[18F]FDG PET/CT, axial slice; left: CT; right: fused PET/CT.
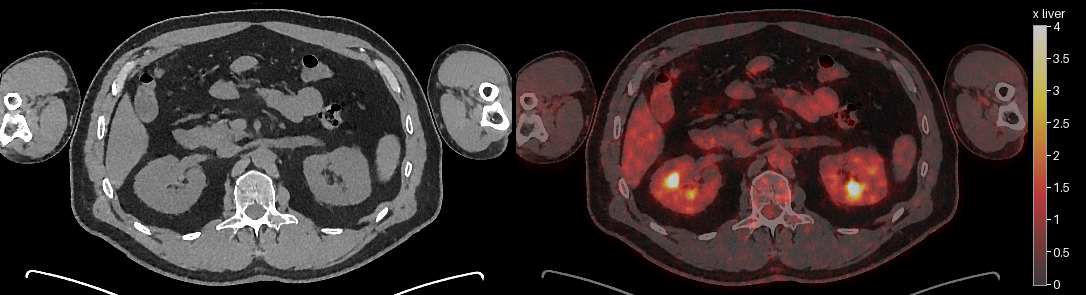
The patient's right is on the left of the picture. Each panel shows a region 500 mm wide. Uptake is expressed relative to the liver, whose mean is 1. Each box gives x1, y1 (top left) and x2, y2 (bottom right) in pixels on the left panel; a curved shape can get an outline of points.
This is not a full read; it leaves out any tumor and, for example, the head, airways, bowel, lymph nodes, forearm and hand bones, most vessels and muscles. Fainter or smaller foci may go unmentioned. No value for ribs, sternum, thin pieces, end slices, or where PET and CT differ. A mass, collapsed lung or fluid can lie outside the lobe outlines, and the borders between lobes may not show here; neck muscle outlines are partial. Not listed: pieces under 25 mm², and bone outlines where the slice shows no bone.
Abdomen.
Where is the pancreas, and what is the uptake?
At x1=201 y1=120 x2=244 y2=148; about 0.6 x liver.
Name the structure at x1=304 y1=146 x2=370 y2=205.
Left kidney, about 1.5 x liver.
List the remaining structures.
Left ribs: x1=406 y1=116 x2=411 y2=134 and x1=405 y1=162 x2=411 y2=177 and x1=375 y1=209 x2=387 y2=221 and x1=321 y1=229 x2=341 y2=234
Liver: x1=106 y1=95 x2=146 y2=186; mean uptake on this slice 1.1 times the whole liver's mean
Right kidney: x1=133 y1=155 x2=203 y2=213; about 1.6 x liver
Vertebra: outline 250,171 271,178 277,213 291,215 297,222 282,223 278,228 262,223 257,237 249,225 238,225 235,229 232,226 216,228 235,216 233,190 236,180; about 0.7 x liver
Left paraspinal muscles: x1=261 y1=226 x2=356 y2=265; about 0.2 x liver
Aorta: x1=252 y1=146 x2=274 y2=166; about 0.9 x liver
Spleen: x1=378 y1=135 x2=400 y2=177; about 0.6 x liver
Right paraspinal muscles: x1=163 y1=232 x2=251 y2=268; about 0.2 x liver
IVC: x1=216 y1=143 x2=238 y2=157; about 0.7 x liver
Right psoas muscle: x1=224 y1=199 x2=230 y2=209
Right ribs: x1=98 y1=118 x2=103 y2=138 and x1=103 y1=179 x2=113 y2=198 and x1=135 y1=222 x2=150 y2=234 and x1=182 y1=232 x2=200 y2=239
On PET there is increased uptake at x1=329 y1=178 x2=349 y2=200, in or next to the left kidney (peak above the display maximum of 4 x liver). On PET there is increased uptake at x1=147 y1=171 x2=163 y2=189 and x1=170 y1=190 x2=179 y2=199, in or next to the right kidney (brightest of these: peak above the display maximum of 4 x liver).